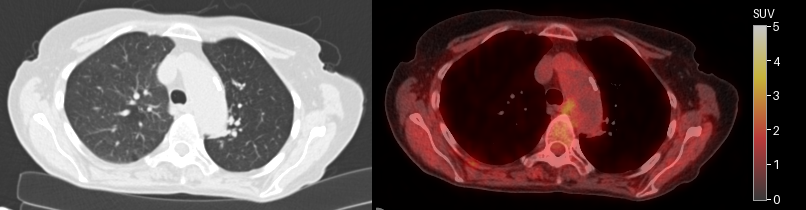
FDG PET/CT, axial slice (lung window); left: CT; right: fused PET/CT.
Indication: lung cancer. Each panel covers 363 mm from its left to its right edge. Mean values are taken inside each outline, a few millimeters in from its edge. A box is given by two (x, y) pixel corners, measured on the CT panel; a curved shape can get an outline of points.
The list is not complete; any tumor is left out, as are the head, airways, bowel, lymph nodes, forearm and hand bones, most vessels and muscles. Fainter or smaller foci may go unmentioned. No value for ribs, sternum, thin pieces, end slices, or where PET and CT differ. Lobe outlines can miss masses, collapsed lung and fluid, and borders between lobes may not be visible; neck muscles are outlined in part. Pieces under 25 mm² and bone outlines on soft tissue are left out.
Chest.
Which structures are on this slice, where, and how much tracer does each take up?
Left upper lobe (202, 37)-(293, 172): SUVmean 0.3. Right upper lobe, (65, 31)-(173, 163), SUVmean 0.4. Aorta, (183, 57)-(225, 132), SUVmean 1.3. The left deep back muscles are at (185, 167)-(210, 184), SUVmean 1.1. The right deep back muscles are at (140, 164)-(176, 181), SUVmean 1.4. Left scapula: outline (314, 127) (324, 127) (324, 133) (309, 142) (303, 158) (283, 175) (278, 183) (280, 190) (262, 195) (282, 173) (300, 159). The right scapula is at outline (38, 113) (44, 115) (59, 147) (72, 159) (85, 180) (80, 180) (76, 167) (59, 151) (51, 132) (35, 120) (34, 115). Sternum at (165, 23)-(199, 39). Vertebra, outline (186, 115) (191, 116) (196, 127) (194, 149) (208, 162) (211, 174) (204, 174) (194, 163) (178, 166) (161, 160) (154, 166) (147, 165) (149, 159) (169, 148) (172, 126) (178, 118), SUVmean 2.0. Right ribs at (105, 27)-(130, 43) and (62, 62)-(75, 80) and (56, 93)-(62, 109) and (65, 124)-(84, 153). Left ribs: (239, 34)-(264, 55) and (291, 91)-(299, 107) and (291, 121)-(298, 138) and (198, 140)-(217, 170) and (251, 154)-(282, 177).